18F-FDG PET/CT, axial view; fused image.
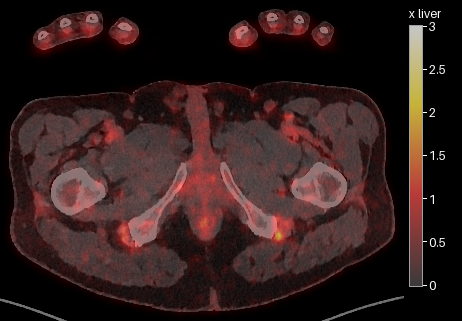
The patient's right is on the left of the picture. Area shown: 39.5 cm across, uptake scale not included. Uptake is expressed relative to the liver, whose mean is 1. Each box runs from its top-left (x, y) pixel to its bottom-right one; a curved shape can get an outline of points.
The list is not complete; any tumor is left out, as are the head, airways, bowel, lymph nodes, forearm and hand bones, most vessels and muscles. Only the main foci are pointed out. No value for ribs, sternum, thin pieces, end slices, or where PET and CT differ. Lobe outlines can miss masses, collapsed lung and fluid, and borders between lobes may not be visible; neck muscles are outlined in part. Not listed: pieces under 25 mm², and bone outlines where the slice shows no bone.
Pelvic level.
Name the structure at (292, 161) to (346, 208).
Left femur, mean uptake 0.4 times the liver's.
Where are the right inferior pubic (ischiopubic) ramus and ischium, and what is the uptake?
Outline (180, 164) (185, 164) (185, 176) (173, 199) (160, 213) (156, 237) (140, 246) (135, 245) (129, 234) (129, 221) (151, 209) (165, 196); mean uptake 0.5 times the liver's.
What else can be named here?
Left inferior pubic (ischiopubic) ramus and ischium: outline (221, 163) (230, 169) (243, 197) (264, 215) (274, 218) (276, 228) (271, 237) (255, 234) (249, 228) (244, 212) (224, 183); mean uptake 0.4 times the liver's
Right gluteus maximus: (40, 219) to (182, 284); mean uptake 0.2 times the liver's
Right femur: (51, 167) to (105, 214); mean uptake 0.4 times the liver's
Left iliopsoas: (305, 150) to (313, 161)
Right iliopsoas: (85, 156) to (95, 170)
Left gluteus maximus: (237, 211) to (364, 280); mean uptake 0.2 times the liver's